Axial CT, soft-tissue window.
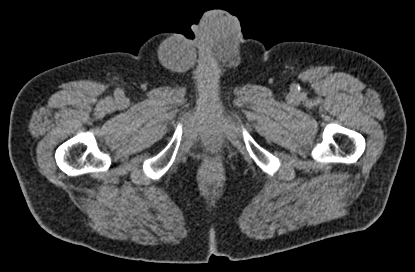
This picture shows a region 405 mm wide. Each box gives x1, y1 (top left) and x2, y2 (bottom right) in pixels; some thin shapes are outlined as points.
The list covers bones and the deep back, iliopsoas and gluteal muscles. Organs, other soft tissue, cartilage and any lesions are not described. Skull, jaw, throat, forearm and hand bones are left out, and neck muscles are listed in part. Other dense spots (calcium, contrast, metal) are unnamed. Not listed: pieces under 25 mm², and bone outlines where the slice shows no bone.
Pelvic level.
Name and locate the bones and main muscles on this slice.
[{"structure": "left inferior pubic (ischiopubic) ramus and ischium", "location": "outline 242,128 260,148 278,158 276,171 269,174 252,159 242,136"}, {"structure": "right inferior pubic (ischiopubic) ramus and ischium", "location": "outline 179,123 181,139 173,161 161,176 152,179 145,173 143,163 169,144"}, {"structure": "left femur", "location": "x1=312 y1=123 x2=365 y2=163"}, {"structure": "right femur", "location": "x1=55 y1=132 x2=110 y2=175"}, {"structure": "left gluteus maximus", "location": "x1=243 y1=174 x2=356 y2=236"}, {"structure": "right gluteus maximus", "location": "x1=75 y1=188 x2=182 y2=241"}]